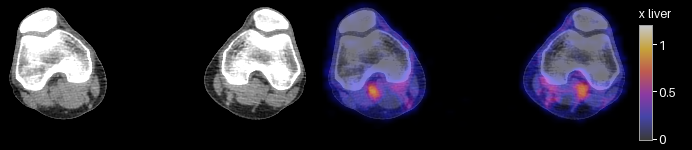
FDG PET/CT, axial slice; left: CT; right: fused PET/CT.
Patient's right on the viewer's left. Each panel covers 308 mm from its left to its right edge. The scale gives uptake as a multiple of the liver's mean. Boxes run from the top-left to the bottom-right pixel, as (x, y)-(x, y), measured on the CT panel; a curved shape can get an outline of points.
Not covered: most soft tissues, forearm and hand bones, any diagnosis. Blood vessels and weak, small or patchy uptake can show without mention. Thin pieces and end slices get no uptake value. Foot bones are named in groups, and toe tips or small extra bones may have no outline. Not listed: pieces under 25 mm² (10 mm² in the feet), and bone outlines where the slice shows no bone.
Level of the knees.
[{"structure": "left femur", "location": "(221, 30)-(299, 89)", "uptake": "about 0.1 x liver"}, {"structure": "right femur", "location": "(16, 29)-(91, 90)", "uptake": "about 0.1 x liver"}, {"structure": "left kneecap", "location": "(254, 9)-(287, 31)", "uptake": "about 0.1 x liver"}, {"structure": "right kneecap", "location": "(20, 10)-(55, 32)", "uptake": "about 0.1 x liver"}]